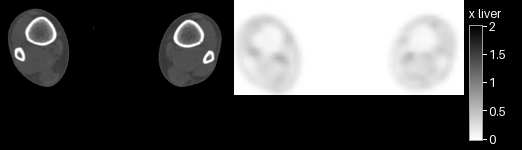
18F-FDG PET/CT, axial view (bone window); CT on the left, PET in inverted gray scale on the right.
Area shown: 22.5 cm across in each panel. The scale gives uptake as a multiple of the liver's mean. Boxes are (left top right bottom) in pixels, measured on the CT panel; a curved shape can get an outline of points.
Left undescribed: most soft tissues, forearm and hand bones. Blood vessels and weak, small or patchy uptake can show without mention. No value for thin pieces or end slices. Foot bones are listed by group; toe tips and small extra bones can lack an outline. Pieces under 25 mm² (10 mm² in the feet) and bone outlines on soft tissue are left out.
The slice passes through the lower legs.
Structures:
Left fibula: (202 50 214 64)
Right fibula: (14 47 25 61)
Left tibia: (173 19 204 48); mean uptake 0.1 times the liver's
Right tibia: (24 16 56 46); mean uptake 0.2 times the liver's